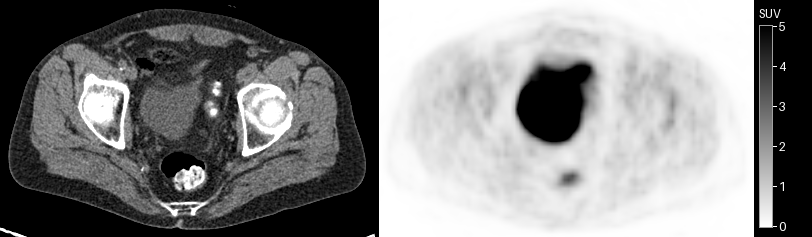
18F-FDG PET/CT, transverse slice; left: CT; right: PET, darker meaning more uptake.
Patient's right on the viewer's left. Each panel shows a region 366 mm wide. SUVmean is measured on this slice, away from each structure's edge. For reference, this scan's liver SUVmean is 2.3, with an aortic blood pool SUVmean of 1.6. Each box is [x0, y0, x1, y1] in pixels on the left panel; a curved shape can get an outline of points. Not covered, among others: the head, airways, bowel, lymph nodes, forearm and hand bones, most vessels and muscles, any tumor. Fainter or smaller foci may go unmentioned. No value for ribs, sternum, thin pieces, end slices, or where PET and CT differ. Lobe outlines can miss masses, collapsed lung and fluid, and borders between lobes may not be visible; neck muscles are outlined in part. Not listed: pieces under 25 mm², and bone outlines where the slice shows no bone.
Pelvic level.
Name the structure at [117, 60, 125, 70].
Right external iliac or femoral artery.
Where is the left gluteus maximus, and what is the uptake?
Outline 327,149 332,149 333,157 332,164 324,173 271,188 235,210 214,210 214,205 230,186 254,169 303,152; SUVmean 0.6.
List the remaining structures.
Left external iliac or femoral artery: [246, 63, 256, 73]
Right iliopsoas: [74, 51, 121, 79]; SUVmean 1.0
Right gluteus maximus: outline 37,137 66,151 102,158 127,175 155,205 155,210 140,210 84,179 49,170 37,151; SUVmean 0.6
Left ilium and acetabulum: [237, 83, 292, 156]; SUVmean 0.9
Sacrum: [160, 202, 205, 214]
Right ilium and acetabulum: [79, 74, 129, 148]; SUVmean 1.0
Right gluteus minimus: outline 63,77 67,78 76,110 92,132 92,137 80,133 60,105 59,83; SUVmean 0.9
Left gluteus minimus: outline 307,85 312,88 312,99 306,122 293,139 280,142 282,135 296,119 303,88; SUVmean 0.9
Left gluteus medius: [291, 89, 332, 151]; SUVmean 0.7
Left iliopsoas: [248, 57, 298, 82]; SUVmean 1.2
Left external iliac or femoral vein: [236, 68, 247, 82]
Right gluteus medius: [33, 77, 75, 147]; SUVmean 0.7
Right external iliac or femoral vein: [125, 66, 136, 79]
Left femur: [258, 100, 283, 127]
Urinary bladder: [140, 61, 206, 136]; peak above SUV 5, the top of the scale